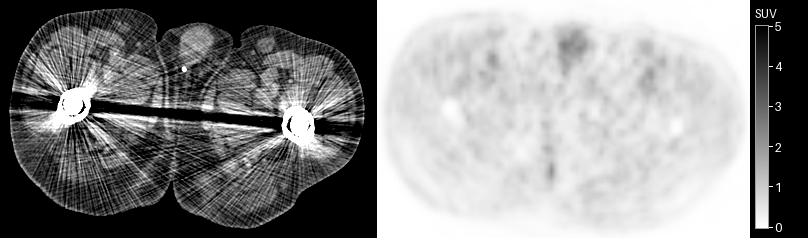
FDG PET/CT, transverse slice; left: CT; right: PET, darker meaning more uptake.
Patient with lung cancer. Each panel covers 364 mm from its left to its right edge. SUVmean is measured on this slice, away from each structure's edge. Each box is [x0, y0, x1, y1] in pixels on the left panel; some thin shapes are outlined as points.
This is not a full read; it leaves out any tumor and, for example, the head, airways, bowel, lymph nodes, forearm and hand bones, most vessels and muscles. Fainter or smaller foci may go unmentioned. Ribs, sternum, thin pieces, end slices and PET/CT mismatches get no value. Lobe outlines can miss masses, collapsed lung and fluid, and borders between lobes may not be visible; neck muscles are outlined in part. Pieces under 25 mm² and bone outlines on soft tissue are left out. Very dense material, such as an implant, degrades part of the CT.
Level of the upper thighs, below the pelvic bones.
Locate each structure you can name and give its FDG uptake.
Left gluteus maximus, [227, 167, 282, 206], SUVmean 0.6. Right gluteus maximus, [61, 147, 97, 180], SUVmean 0.7. Left femur [282, 104, 314, 147]: SUVmean 0.4. Right femur, [54, 87, 91, 125], SUVmean 0.4.